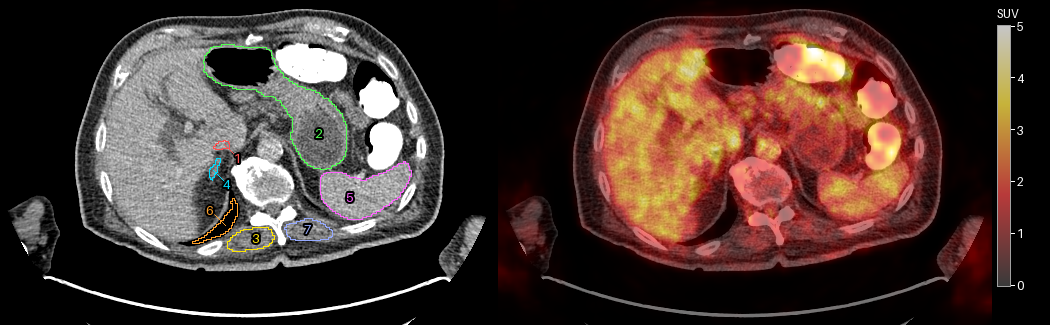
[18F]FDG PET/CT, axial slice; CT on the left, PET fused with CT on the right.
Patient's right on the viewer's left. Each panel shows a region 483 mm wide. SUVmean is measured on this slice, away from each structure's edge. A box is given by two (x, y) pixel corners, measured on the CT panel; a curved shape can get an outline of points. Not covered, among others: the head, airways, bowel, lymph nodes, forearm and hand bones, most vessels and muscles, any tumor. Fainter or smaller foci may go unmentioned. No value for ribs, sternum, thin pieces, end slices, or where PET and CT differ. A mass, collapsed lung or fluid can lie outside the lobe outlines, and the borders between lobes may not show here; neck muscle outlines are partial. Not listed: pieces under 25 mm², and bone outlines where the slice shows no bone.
Lower chest and upper abdomen.
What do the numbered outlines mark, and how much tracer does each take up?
1: inferior vena cava
2: stomach, SUVmean about 1.3; within 1 cm of its outline or inside it: peak SUV 4.5 in this picture
3: right deep back muscles, SUVmean about 1.0
4: right adrenal gland
5: spleen, SUVmean about 2.5
6: right lower lobe
7: left deep back muscles, SUVmean about 1.1
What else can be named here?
Liver: (106, 47)-(246, 239); SUVmean about 2.8
Pancreas: (236, 93)-(272, 114)
Aorta: (256, 137)-(282, 160); SUVmean about 2.8
Portal and splenic vein: (184, 121)-(192, 134)
Vertebrae (parts of two levels): (236, 160)-(253, 194) and (260, 160)-(292, 188) and (250, 198)-(257, 203) and (281, 206)-(294, 214) and (256, 212)-(266, 219) and outline (283, 215) (294, 215) (291, 219) (286, 219) (280, 224) (280, 231) (285, 238) (283, 243) (278, 242) (275, 229) (268, 223) (261, 223) (260, 225) (253, 225) (252, 223) (252, 218) (256, 221) (267, 218) (277, 220)
Right ribs: (115, 67)-(126, 85) and (96, 123)-(105, 149) and (101, 172)-(111, 199) and (135, 227)-(166, 248) and (198, 243)-(220, 254)
Left ribs: (378, 57)-(396, 76) and (407, 103)-(416, 120) and (418, 138)-(425, 156) and (398, 184)-(414, 209) and (344, 220)-(376, 231)
A focus of increased uptake lies in the lower chest or upper abdomen, left of the midline, at (308, 46)-(325, 60); peak over SUV 5, where the scale ends. Focal uptake in the lower chest or upper abdomen, left of the midline, at (334, 62)-(348, 75): peak SUV 4.7 in this picture.